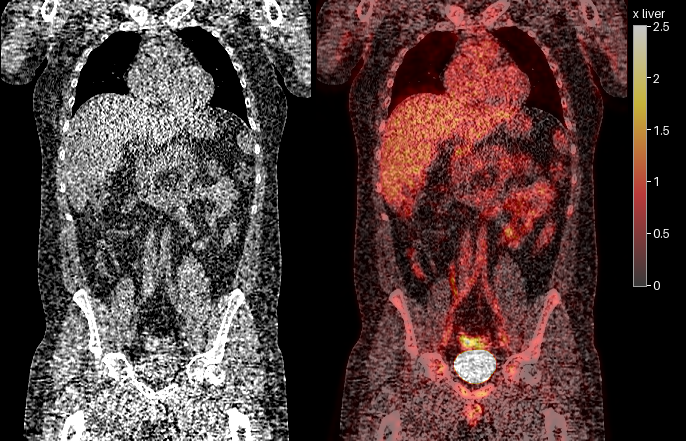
FDG PET/CT, coronal slice; CT on the left, PET fused with CT on the right.
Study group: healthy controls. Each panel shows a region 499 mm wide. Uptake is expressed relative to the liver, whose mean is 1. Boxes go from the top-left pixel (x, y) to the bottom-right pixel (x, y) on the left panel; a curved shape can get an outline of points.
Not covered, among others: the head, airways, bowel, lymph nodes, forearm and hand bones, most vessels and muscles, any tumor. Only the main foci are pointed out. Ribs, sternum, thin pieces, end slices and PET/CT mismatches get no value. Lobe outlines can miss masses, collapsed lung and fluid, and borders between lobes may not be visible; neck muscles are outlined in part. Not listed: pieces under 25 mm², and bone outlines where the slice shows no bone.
The plane lies in the middle of the trunk.
Urinary bladder, (138, 353) to (176, 378), peak over 2.5 x liver, where the scale ends. The liver is at (63, 95) to (195, 211), mean uptake on this slice 1.0 times the whole liver's mean. Left lower lobe (210, 101) to (249, 126): mean uptake 0.1 times the liver's. Right lower lobe: outline (87, 95) (95, 96) (80, 104) (78, 109) (72, 115) (72, 108) (75, 101) (79, 98) (86, 97) and (105, 92) to (111, 93). Right middle lobe (76, 64) to (128, 99): mean uptake 0.3 times the liver's. The left upper lobe is at (177, 29) to (242, 103), mean uptake 0.2 times the liver's. The right upper lobe is at (83, 34) to (139, 68), mean uptake 0.3 times the liver's. Pancreas outline (175, 145) (189, 148) (193, 155) (192, 162) (185, 162) (180, 157) (178, 160) (163, 163) (160, 166) (162, 170) (153, 174) (159, 185) (155, 185) (151, 189) (147, 188) (142, 182) (142, 174) (149, 165) (149, 161) (152, 158) (159, 157) (166, 149): mean uptake 0.6 times the liver's. Spleen at (236, 132) to (251, 154). Stomach (187, 116) to (215, 138): mean uptake 0.5 times the liver's. The myocardium is at outline (190, 64) (201, 66) (210, 73) (213, 79) (212, 96) (208, 102) (196, 109) (173, 109) (165, 102) (162, 86) (172, 99) (180, 104) (199, 103) (207, 91) (208, 84) (201, 72) (195, 69) (187, 72) (173, 71) (177, 67) (189, 66), mean uptake 0.7 times the liver's. The right atrium is at (127, 60) to (160, 103), mean uptake 0.9 times the liver's. The left ventricle is at (162, 70) to (207, 103), mean uptake 0.8 times the liver's. Right ventricle at (157, 92) to (162, 100). Aorta, (142, 51) to (167, 80) and (160, 227) to (170, 261), mean uptake 0.8 times the liver's. The left iliac artery is at outline (165, 267) (170, 268) (172, 285) (182, 315) (176, 310) (169, 295). Right iliac artery outline (157, 267) (162, 267) (162, 273) (154, 287) (154, 291) (145, 297) (139, 310) (131, 318) (136, 302) (141, 299) (148, 288): mean uptake 0.7 times the liver's. The left iliac vein is at (183, 328) to (191, 349), mean uptake 1.1 times the liver's. Right iliac vein: (126, 324) to (134, 345). The right common iliac vein is at (143, 278) to (150, 288). Inferior vena cava: (143, 227) to (155, 269). Portal and splenic vein at (161, 161) to (179, 170) and (129, 147) to (139, 151). Pulmonary artery (161, 44) to (182, 62): mean uptake 0.9 times the liver's. Left gluteus medius, (235, 303) to (260, 371), mean uptake 0.2 times the liver's. Right gluteus medius (52, 312) to (75, 370): mean uptake 0.2 times the liver's. Left gluteus minimus (227, 319) to (246, 374): mean uptake 0.2 times the liver's. The right gluteus minimus is at (76, 309) to (87, 352), mean uptake 0.2 times the liver's. Left iliopsoas, (179, 258) to (229, 351), mean uptake 0.3 times the liver's. Right iliopsoas (88, 281) to (130, 352) and (84, 385) to (93, 403): mean uptake 0.3 times the liver's. Left hip bone outline (235, 289) (239, 289) (243, 294) (243, 301) (229, 321) (222, 358) (220, 361) (212, 362) (209, 365) (203, 380) (186, 380) (183, 378) (183, 372) (192, 357) (208, 352) (214, 345) (218, 330) (226, 314) (230, 294): mean uptake 0.7 times the liver's. The left pubic bone is at (158, 382) to (177, 400), mean uptake 1.1 times the liver's. The right ilium, acetabulum and pubic bone are at outline (115, 352) (125, 357) (134, 377) (154, 391) (154, 398) (151, 400) (146, 398) (136, 389) (130, 378) (121, 381) (108, 376) (103, 357) (108, 353), mean uptake 0.8 times the liver's. Right ilium outline (77, 290) (82, 290) (85, 293) (95, 321) (101, 349) (98, 355) (94, 354) (89, 348) (90, 330) (88, 321) (82, 309) (73, 299): mean uptake 0.7 times the liver's. Left clavicle (166, 0) to (192, 25): mean uptake 0.7 times the liver's. The right clavicle is at (129, 6) to (146, 25), mean uptake 0.7 times the liver's. The left femur is at (229, 407) to (251, 440) and (204, 365) to (223, 384), mean uptake 0.3 times the liver's. Right femur, (60, 410) to (82, 440) and (100, 368) to (106, 374), mean uptake 0.3 times the liver's. Left humerus (264, 0) to (281, 25): mean uptake 0.3 times the liver's. Right humerus (41, 0) to (57, 21): mean uptake 0.4 times the liver's. The right ribs are at (120, 23) to (125, 30) and (101, 35) to (107, 40) and (84, 48) to (91, 55) and (76, 63) to (81, 69) and (71, 79) to (76, 85) and (68, 97) to (73, 106) and (63, 122) to (67, 129) and (60, 149) to (64, 159) and (61, 183) to (64, 191) and (65, 214) to (70, 219). Left ribs at (185, 19) to (195, 25) and (211, 31) to (217, 36) and (226, 47) to (231, 53) and (232, 63) to (239, 69) and (240, 79) to (245, 85) and (244, 98) to (249, 106) and (249, 119) to (254, 129) and (255, 145) to (259, 153) and (256, 174) to (259, 182) and (251, 205) to (256, 213).
Further areas of uptake in the abdomen or pelvis: (149, 340) to (153, 343); peak over 2.5 x liver, where the scale ends.